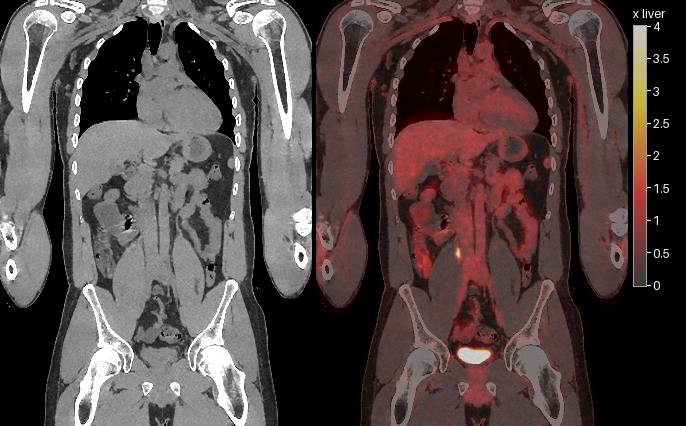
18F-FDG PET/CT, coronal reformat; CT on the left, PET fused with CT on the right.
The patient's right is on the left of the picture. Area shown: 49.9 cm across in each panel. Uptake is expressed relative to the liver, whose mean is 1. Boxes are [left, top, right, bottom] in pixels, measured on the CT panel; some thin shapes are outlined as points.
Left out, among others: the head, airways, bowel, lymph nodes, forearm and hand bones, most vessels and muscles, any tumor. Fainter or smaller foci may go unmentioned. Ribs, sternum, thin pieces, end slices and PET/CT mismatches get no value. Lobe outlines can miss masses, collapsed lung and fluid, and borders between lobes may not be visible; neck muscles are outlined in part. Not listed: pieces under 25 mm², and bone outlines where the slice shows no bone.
The plane lies in the middle of the trunk.
[{"structure": "urinary bladder", "location": "[140, 347, 176, 363]", "uptake": "peak above 4 times the liver's mean, the top of the scale"}, {"structure": "gallbladder", "location": "[113, 165, 123, 174]"}, {"structure": "liver", "location": "[77, 120, 185, 194]", "uptake": "here 1.0 times the whole liver's mean"}, {"structure": "left lower lobe", "location": "[230, 135, 235, 141]"}, {"structure": "right lower lobe", "location": "[79, 97, 135, 134]", "uptake": "mean uptake 0.3 times the liver's"}, {"structure": "right middle lobe", "location": "[81, 80, 137, 111]", "uptake": "mean uptake 0.2 times the liver's"}, {"structure": "left upper lobe", "location": "[175, 20, 235, 134]", "uptake": "mean uptake 0.2 times the liver's"}, {"structure": "right upper lobe", "location": "[82, 16, 146, 83]", "uptake": "mean uptake 0.2 times the liver's"}, {"structure": "pancreas", "location": "[124, 167, 151, 203] and [171, 155, 187, 171]", "uptake": "mean uptake 0.7 times the liver's"}, {"structure": "spleen", "location": "[227, 157, 233, 166]"}, {"structure": "stomach", "location": "[180, 134, 211, 160]", "uptake": "mean uptake 0.4 times the liver's"}, {"structure": "myocardium", "location": "outline 183,87 195,87 203,91 213,101 221,117 217,129 209,133 196,133 195,131 175,129 169,124 168,111 172,118 183,126 207,129 216,123 216,114 209,102 199,94 179,91", "uptake": "mean uptake 0.5 times the liver's"}, {"structure": "left atrium", "location": "[146, 79, 175, 109]", "uptake": "mean uptake 0.8 times the liver's"}, {"structure": "right atrium", "location": "[136, 92, 161, 125]", "uptake": "mean uptake 0.8 times the liver's"}, {"structure": "left ventricle", "location": "[169, 92, 215, 128]", "uptake": "mean uptake 0.7 times the liver's"}, {"structure": "right ventricle", "location": "[164, 124, 170, 128]"}, {"structure": "aorta", "location": "[158, 184, 168, 251] and [159, 44, 176, 56]", "uptake": "mean uptake 0.8 times the liver's"}, {"structure": "left common iliac artery", "location": "[165, 257, 173, 283]"}, {"structure": "left iliac vein", "location": "[155, 259, 171, 286] and [179, 306, 184, 324]"}, {"structure": "right iliac vein", "location": "[140, 261, 154, 313]", "uptake": "mean uptake 0.9 times the liver's"}, {"structure": "inferior vena cava", "location": "[143, 204, 156, 258] and [147, 125, 156, 130]", "uptake": "mean uptake 0.8 times the liver's"}, {"structure": "portal and splenic vein", "location": "[128, 154, 146, 168]"}, {"structure": "pulmonary artery", "location": "[153, 60, 179, 75]", "uptake": "mean uptake 0.9 times the liver's"}, {"structure": "left gluteus medius", "location": "[232, 292, 253, 361]", "uptake": "mean uptake 0.3 times the liver's"}, {"structure": "right gluteus medius", "location": "[61, 299, 84, 369]", "uptake": "mean uptake 0.3 times the liver's"}, {"structure": "left gluteus minimus", "location": "[223, 309, 241, 361]", "uptake": "mean uptake 0.4 times the liver's"}, {"structure": "right gluteus minimus", "location": "[83, 302, 95, 354]", "uptake": "mean uptake 0.3 times the liver's"}, {"structure": "left iliopsoas", "location": "[173, 237, 223, 334]", "uptake": "mean uptake 0.2 times the liver's"}, {"structure": "right iliopsoas", "location": "[96, 242, 142, 338]", "uptake": "mean uptake 0.2 times the liver's outside the focus"}, {"structure": "left ilium and acetabulum", "location": "outline 230,277 237,282 237,288 226,305 223,314 223,323 221,324 223,344 221,348 210,346 202,353 197,354 195,357 195,370 192,370 188,359 188,349 194,337 213,318 224,295 225,282", "uptake": "mean uptake 0.3 times the liver's"}, {"structure": "left inferior pubic (ischiopubic) ramus", "location": "[170, 381, 179, 395]"}, {"structure": "right ilium and acetabulum", "location": "outline 88,282 93,287 107,324 130,346 132,360 129,369 126,371 123,370 123,360 120,356 111,351 99,349 97,344 98,330 93,307 82,291 83,286", "uptake": "mean uptake 0.3 times the liver's"}, {"structure": "right inferior pubic (ischiopubic) ramus", "location": "[141, 382, 151, 394]", "uptake": "mean uptake 0.3 times the liver's"}, {"structure": "left clavicle", "location": "[226, 0, 256, 14]", "uptake": "mean uptake 0.2 times the liver's"}, {"structure": "right clavicle", "location": "[49, 0, 83, 11]", "uptake": "mean uptake 0.2 times the liver's"}, {"structure": "left femur", "location": "[198, 346, 247, 425]", "uptake": "mean uptake 0.1 times the liver's"}, {"structure": "right femur", "location": "[74, 349, 120, 425]", "uptake": "mean uptake 0.1 times the liver's"}, {"structure": "left humerus", "location": "[252, 7, 291, 141] and [292, 206, 311, 221]", "uptake": "mean uptake 0.1 times the liver's"}, {"structure": "right humerus", "location": "[21, 7, 56, 115] and [4, 214, 8, 220]", "uptake": "mean uptake 0.1 times the liver's"}, {"structure": "left scapula", "location": "[233, 7, 254, 23] and [261, 0, 274, 6]", "uptake": "mean uptake 0.4 times the liver's"}, {"structure": "right scapula", "location": "[60, 7, 75, 20] and [35, 0, 47, 6]", "uptake": "mean uptake 0.3 times the liver's"}, {"structure": "vertebrae (parts of two levels)", "location": "[147, 0, 165, 3] and [149, 5, 163, 14]"}, {"structure": "right ribs", "location": "[113, 25, 121, 34] and [96, 39, 103, 48] and [84, 57, 89, 68] and [77, 79, 81, 88] and [75, 95, 79, 105] and [74, 114, 79, 125] and [72, 134, 76, 146] and [72, 161, 76, 174] and [75, 190, 79, 199]"}, {"structure": "left ribs", "location": "[188, 22, 199, 33] and [209, 40, 215, 48] and [222, 59, 227, 69] and [229, 79, 232, 86] and [232, 96, 235, 106] and [235, 115, 240, 125] and [235, 134, 239, 145] and [235, 157, 239, 170] and [232, 182, 236, 193] and [230, 211, 234, 218]"}]
Focal uptake at the edge of the right psoas, at [140, 247, 143, 258]: peak above 4 times the liver's mean, the top of the scale.